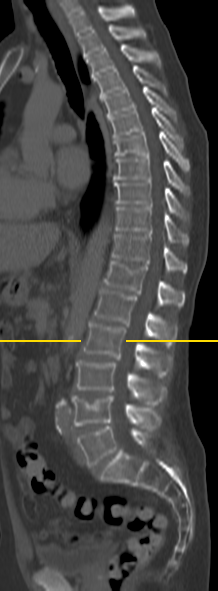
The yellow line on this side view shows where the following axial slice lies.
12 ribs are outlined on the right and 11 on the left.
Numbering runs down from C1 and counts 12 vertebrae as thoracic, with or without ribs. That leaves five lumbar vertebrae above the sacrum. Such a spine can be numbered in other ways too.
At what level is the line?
The line runs through the body of L2.
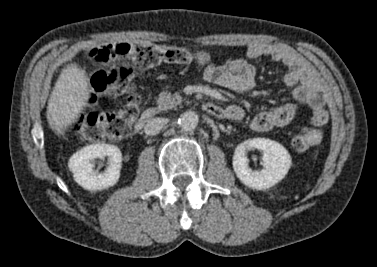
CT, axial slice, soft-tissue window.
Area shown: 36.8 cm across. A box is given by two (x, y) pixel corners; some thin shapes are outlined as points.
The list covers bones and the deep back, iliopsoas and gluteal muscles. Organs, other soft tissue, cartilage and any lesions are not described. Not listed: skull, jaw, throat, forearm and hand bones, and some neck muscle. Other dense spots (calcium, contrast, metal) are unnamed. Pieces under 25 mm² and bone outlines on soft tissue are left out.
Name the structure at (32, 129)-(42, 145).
Right 10th rib.
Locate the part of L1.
At (180, 214)-(191, 228) and (188, 191)-(198, 207) and (171, 194)-(178, 202).
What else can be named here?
Right 11th rib: (57, 177)-(67, 191)
Right psoas: (135, 149)-(158, 190)
L2 vertebra: outline (175, 138) (198, 143) (202, 154) (202, 179) (227, 189) (228, 193) (211, 191) (199, 207) (199, 195) (188, 188) (194, 178) (180, 173) (171, 178) (174, 188) (165, 205) (160, 204) (156, 194) (142, 197) (162, 185) (160, 154) (163, 146)
Right deep back muscles: (103, 201)-(178, 242)
Left deep back muscles: (194, 195)-(265, 240)
Left psoas: (206, 146)-(233, 183)